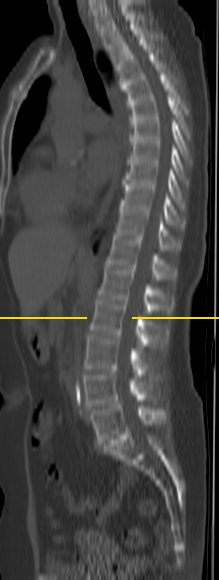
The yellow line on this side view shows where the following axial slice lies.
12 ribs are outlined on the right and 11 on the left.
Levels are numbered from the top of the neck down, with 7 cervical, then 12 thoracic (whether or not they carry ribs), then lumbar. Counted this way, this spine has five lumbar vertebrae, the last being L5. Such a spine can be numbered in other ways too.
The slice is at L2.
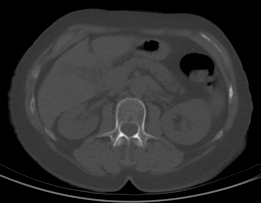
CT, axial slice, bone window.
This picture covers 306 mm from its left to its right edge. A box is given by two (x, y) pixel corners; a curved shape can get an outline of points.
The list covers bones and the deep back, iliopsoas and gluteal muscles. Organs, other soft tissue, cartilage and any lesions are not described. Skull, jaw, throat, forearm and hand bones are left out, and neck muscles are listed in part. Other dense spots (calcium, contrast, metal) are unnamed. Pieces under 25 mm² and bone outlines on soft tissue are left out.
[{"structure": "L2 vertebra", "location": "(102, 98)-(156, 147)"}, {"structure": "left deep back muscles", "location": "(133, 142)-(178, 172)"}, {"structure": "right deep back muscles", "location": "(77, 142)-(123, 172)"}, {"structure": "left psoas", "location": "(148, 106)-(159, 133)"}, {"structure": "right psoas", "location": "(101, 106)-(111, 130)"}, {"structure": "right ribs", "location": "(33, 72)-(36, 77) and (31, 98)-(34, 112) and (45, 129)-(54, 139)"}, {"structure": "left ribs", "location": "(229, 87)-(232, 101) and (214, 131)-(222, 139)"}]